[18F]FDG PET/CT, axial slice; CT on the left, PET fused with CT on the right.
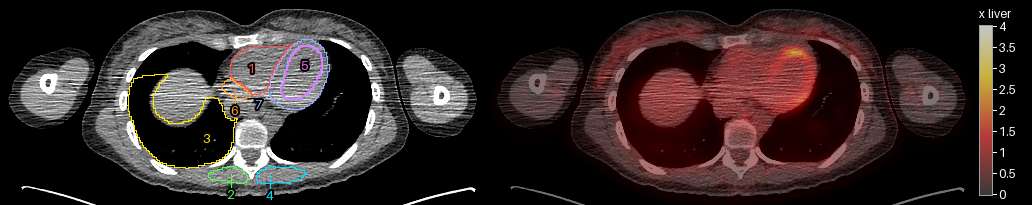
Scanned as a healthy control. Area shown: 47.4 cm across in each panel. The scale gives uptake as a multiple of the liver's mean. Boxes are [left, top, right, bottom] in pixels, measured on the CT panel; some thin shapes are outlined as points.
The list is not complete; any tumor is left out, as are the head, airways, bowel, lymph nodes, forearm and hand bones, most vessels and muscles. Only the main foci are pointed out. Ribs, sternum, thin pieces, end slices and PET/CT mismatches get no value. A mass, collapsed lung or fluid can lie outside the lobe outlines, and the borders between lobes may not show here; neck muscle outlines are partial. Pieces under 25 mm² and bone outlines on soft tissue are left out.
Level of the lung bases and upper abdomen.
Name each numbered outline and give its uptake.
1: right ventricle, mean uptake 0.9 times the liver's
2: right deep back muscles, mean uptake 0.4 times the liver's
3: right lower lobe, mean uptake 0.4 times the liver's
4: left deep back muscles, mean uptake 0.4 times the liver's
5: left ventricle, mean uptake 1.1 times the liver's
6: right atrium
7: myocardium, mean uptake 1.0 times the liver's
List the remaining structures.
Liver: [157, 75, 204, 119]
Left lower lobe: [271, 51, 371, 162]; mean uptake 0.3 times the liver's
Right middle lobe: [134, 43, 230, 87]; mean uptake 0.2 times the liver's
Left upper lobe: [321, 42, 347, 61]
Aorta: [263, 112, 284, 131]; mean uptake 0.8 times the liver's
Left humerus: [433, 85, 449, 105]; mean uptake 0.2 times the liver's
Right humerus: [40, 73, 57, 93]; mean uptake 0.2 times the liver's
Sternum: [233, 35, 260, 46]
Vertebrae (parts of two levels): [257, 152, 267, 162] and [234, 153, 244, 162] and [234, 161, 266, 177]
Right ribs: [139, 49, 155, 60] and [127, 69, 135, 82] and [119, 92, 126, 109] and [127, 121, 139, 148] and [212, 148, 235, 166] and [151, 160, 176, 174]
Left ribs: [331, 39, 350, 48] and [362, 56, 370, 69] and [371, 84, 378, 100] and [365, 110, 373, 134] and [330, 146, 355, 166] and [266, 148, 289, 163]